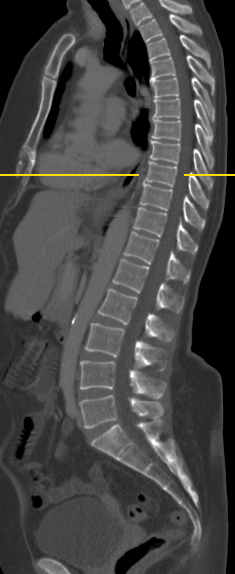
The yellow line on this side view shows where the following axial slice lies.
The slice is at T9.
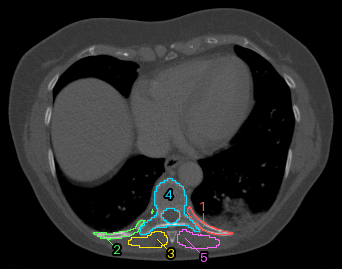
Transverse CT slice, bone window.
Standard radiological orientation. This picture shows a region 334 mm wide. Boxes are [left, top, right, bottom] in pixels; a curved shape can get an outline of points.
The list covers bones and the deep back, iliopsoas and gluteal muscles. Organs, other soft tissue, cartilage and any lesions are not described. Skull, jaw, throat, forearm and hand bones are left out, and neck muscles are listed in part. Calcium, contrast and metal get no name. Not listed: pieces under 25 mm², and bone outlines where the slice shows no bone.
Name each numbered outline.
1: left rib 9
2: right rib 9
3: right paraspinal muscles
4: T9
5: left paraspinal muscles
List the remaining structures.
Part of T8: [167, 231, 176, 242]
Left rib 5: [244, 39, 267, 57]
Left rib 6: [284, 74, 295, 87]
Left rib 7: [293, 105, 300, 121]
Left rib 8: [285, 149, 290, 176]
Right rib 5: [79, 48, 95, 56]
Right rib 6: [48, 74, 58, 90]
Right rib 7: [45, 108, 50, 124]
Right rib 8: [48, 149, 53, 176]